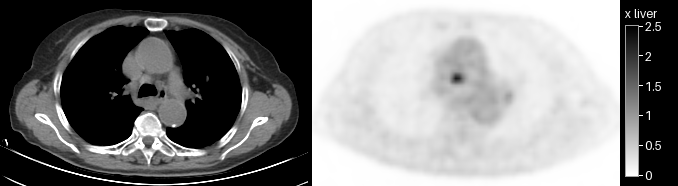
18F-FDG PET/CT, axial view; left: CT; right: PET, darker meaning more uptake.
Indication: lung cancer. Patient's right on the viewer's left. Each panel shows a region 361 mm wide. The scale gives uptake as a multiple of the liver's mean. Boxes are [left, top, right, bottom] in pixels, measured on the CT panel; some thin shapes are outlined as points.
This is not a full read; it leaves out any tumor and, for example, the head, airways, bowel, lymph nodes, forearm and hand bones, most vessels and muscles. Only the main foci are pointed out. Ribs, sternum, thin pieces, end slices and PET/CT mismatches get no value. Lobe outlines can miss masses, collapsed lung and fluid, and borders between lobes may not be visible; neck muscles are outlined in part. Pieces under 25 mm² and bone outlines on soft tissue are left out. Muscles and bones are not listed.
Chest.
On this slice:
- Lower lobe of the left lung: [167, 122, 220, 147]; about 0.3 x liver
- Lower lobe of the right lung: outline 139,111 128,137 111,145 89,142 125,117
- Upper lobe of the left lung: [166, 29, 241, 136]; about 0.2 x liver
- Upper lobe of the right lung: [61, 26, 147, 141]; about 0.2 x liver
- Aorta: [139, 38, 173, 73] and [158, 99, 185, 125]; about 0.8 x liver
- Pulmonary artery: [172, 82, 181, 96]
There is a focus of increased uptake in the chest, near the midline, next to the aorta (up to 2.2 x liver), at [140, 73, 150, 82].